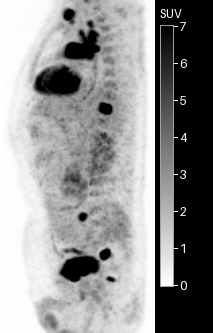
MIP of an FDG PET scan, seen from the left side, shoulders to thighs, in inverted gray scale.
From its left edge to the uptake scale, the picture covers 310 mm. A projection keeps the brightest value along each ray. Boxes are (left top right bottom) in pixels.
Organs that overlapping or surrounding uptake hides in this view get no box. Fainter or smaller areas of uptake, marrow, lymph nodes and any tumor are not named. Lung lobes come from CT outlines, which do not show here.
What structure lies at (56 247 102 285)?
Urinary bladder, peak above SUV 7, the top of the scale.
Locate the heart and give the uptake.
At (32 58 98 98); peak above SUV 7, the top of the scale.
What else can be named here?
Kidney region: (80 128 118 183); peak SUV 5.9 in this picture
Increased uptake at the level of the chest covers (56 19 101 69) (peak above SUV 7, the top of the scale). Focal uptake at the level of the pelvis, at (69 275 81 282): peak above SUV 7, the top of the scale. There is a focus of increased uptake at the level of the chest (peak above SUV 7, the top of the scale), at (61 7 77 26). Focal uptake at the level of the lower chest or upper abdomen, at (96 101 113 115): peak above SUV 7, the top of the scale. A focus of increased uptake lies at the level of the pelvis, at (77 212 88 222); peak above SUV 7, the top of the scale. A focus of increased uptake lies at the level of the lower neck, at (82 0 93 5); peak SUV 5.0 in this picture.
Further increased uptake at (64 170 81 185), (98 247 112 261), (74 181 87 194), (64 185 76 195) and (105 275 115 282) (highest among them: peak above SUV 7, the top of the scale) lies outside the named organs, though on this projection it may overlap them.